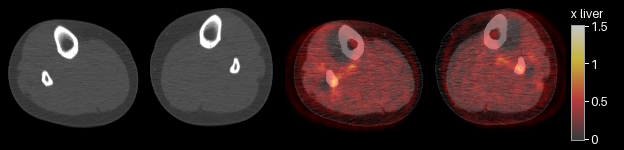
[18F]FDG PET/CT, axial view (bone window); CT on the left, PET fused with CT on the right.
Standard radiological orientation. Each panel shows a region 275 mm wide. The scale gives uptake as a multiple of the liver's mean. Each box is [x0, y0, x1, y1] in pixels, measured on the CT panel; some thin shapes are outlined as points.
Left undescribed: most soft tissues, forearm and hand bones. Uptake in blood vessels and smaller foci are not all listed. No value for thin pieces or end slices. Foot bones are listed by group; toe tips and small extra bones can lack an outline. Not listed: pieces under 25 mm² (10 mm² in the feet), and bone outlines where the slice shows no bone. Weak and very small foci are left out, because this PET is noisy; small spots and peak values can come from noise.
The slice passes through the lower legs.
The left fibula is at [229, 57, 239, 74]. Right fibula: [41, 70, 52, 87]. Left tibia [198, 14, 221, 49]: mean uptake 0.2 times the liver's. Right tibia [53, 25, 78, 60]: mean uptake 0.2 times the liver's.